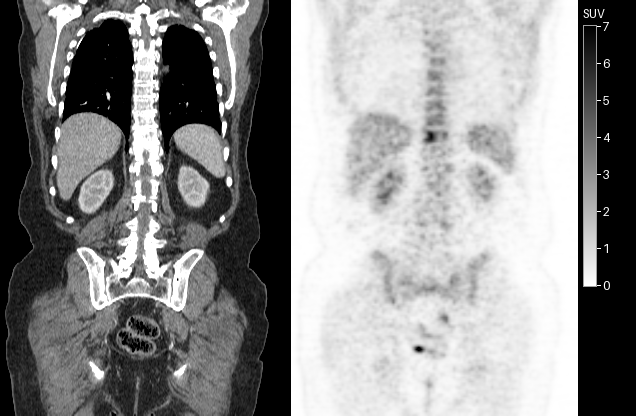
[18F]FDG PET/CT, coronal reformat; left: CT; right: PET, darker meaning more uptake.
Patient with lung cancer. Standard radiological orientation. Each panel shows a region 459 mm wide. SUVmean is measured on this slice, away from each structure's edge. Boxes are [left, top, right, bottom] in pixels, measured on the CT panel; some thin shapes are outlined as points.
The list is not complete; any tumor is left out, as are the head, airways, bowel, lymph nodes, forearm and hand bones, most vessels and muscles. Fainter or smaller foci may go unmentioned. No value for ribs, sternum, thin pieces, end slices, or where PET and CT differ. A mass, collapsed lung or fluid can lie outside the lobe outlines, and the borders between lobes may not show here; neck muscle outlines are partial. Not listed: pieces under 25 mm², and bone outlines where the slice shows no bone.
The plane lies in the back part of the trunk.
The left kidney is at [177, 167, 208, 205], SUVmean 2.3, above the liver. The right kidney is at [79, 171, 112, 213], SUVmean 2.7, above the liver. The liver is at [56, 112, 120, 200], SUVmean 2.0. Left lower lobe, [160, 32, 220, 151], SUVmean 0.7, well below the liver. Right lower lobe [63, 60, 131, 138]: SUVmean 0.7, well below the liver. Left upper lobe: [164, 24, 191, 42]. Right upper lobe [72, 19, 131, 66]: SUVmean 0.7, well below the liver. The spleen is at [174, 124, 224, 177], SUVmean 2.2, similar to the liver. Left deep back muscles [148, 0, 163, 10]: SUVmean 1.2. Right deep back muscles: [122, 0, 136, 10]. The left gluteus maximus is at [174, 292, 241, 415], SUVmean 0.6. Right gluteus maximus [31, 287, 86, 415]: SUVmean 0.6. Left gluteus medius, [188, 257, 217, 316], SUVmean 0.7. Right gluteus medius, [66, 253, 89, 306], SUVmean 0.8. Left psoas at [162, 191, 170, 218]. Right psoas at [120, 191, 128, 214]. The left ilium is at [169, 249, 201, 310], SUVmean 1.9. Left ischium at [174, 365, 185, 376]. Right ilium, [78, 247, 107, 308], SUVmean 2.1. Right ischium at [90, 362, 102, 378]. The sacrum is at [106, 260, 170, 304], SUVmean 2.2. The left clavicle is at [195, 0, 210, 6]. Right clavicle at [77, 0, 86, 3]. Left humerus, [225, 0, 248, 18], SUVmean 0.7. The right humerus is at [43, 0, 52, 6]. Left scapula, outline 207,4 211,6 224,4 229,14 236,19 234,27 229,32 235,67 234,96 230,108 225,106 232,87 227,45 224,32 220,26 215,21 204,20 202,16 203,7, SUVmean 1.3. Right scapula, outline 58,4 66,4 69,7 79,4 80,12 79,16 66,21 59,30 50,81 51,93 54,97 52,106 48,100 48,82 51,56 55,44 56,21 53,16 49,16 49,9, SUVmean 1.2. Vertebrae (parts of 17 levels), [136, 4, 149, 14] and [146, 9, 166, 25] and [125, 13, 140, 25] and [133, 24, 140, 35] and [150, 24, 156, 35] and [138, 41, 144, 53] and [147, 41, 154, 53] and [135, 54, 154, 68] and [134, 69, 154, 83] and [133, 84, 154, 98] and [132, 99, 154, 113] and [132, 114, 156, 128] and [133, 129, 157, 145] and [133, 144, 157, 160] and [134, 163, 139, 175] and [151, 163, 157, 173] and [133, 182, 142, 200] and [152, 182, 157, 198] and [133, 201, 138, 209] and [152, 202, 156, 211] and [125, 217, 136, 229] and [149, 219, 159, 231] and [117, 230, 137, 254] and outline 151,230 155,240 166,240 166,243 162,246 151,246 146,256 144,240 146,234 and [122, 245, 136, 265] and [143, 247, 156, 267], SUVmean 2.6 away from the focus. Right ribs at [94, 11, 124, 21] and [129, 26, 134, 35] and [78, 28, 84, 35] and [132, 37, 137, 48] and [70, 41, 79, 48] and [133, 49, 135, 59] and [68, 52, 72, 59] and [64, 66, 68, 78] and [61, 82, 65, 95] and [59, 101, 63, 117] and [55, 127, 59, 141] and [130, 148, 131, 153] and [52, 156, 56, 168] and [129, 165, 132, 171] and [49, 187, 54, 194] and [68, 215, 73, 222]. Left ribs at [193, 24, 203, 31] and [158, 26, 165, 31] and [155, 37, 160, 46] and [205, 37, 210, 44] and [155, 51, 159, 61] and [209, 51, 213, 59] and [213, 67, 218, 78] and [216, 84, 220, 95] and [219, 103, 222, 115] and [221, 122, 225, 138] and [223, 148, 227, 160] and [160, 148, 161, 155] and [160, 167, 162, 171] and [227, 178, 231, 186] and [219, 214, 223, 220].
On PET there is increased uptake at [89, 193, 96, 198] and [97, 174, 100, 177], in or next to the right kidney (brightest of these: peak SUV 4.5 in this picture).
There is a focus of increased uptake in the spine (peak SUV 6.8 in this picture), at [133, 131, 144, 141].
There is also increased uptake at [123, 347, 131, 351] (peak above SUV 7, the top of the scale), outside the named organs.